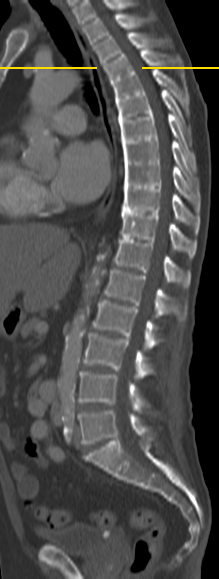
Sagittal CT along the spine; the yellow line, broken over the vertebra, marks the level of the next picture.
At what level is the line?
The slice is at T4.
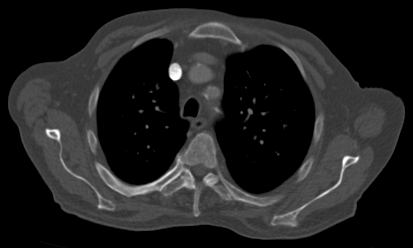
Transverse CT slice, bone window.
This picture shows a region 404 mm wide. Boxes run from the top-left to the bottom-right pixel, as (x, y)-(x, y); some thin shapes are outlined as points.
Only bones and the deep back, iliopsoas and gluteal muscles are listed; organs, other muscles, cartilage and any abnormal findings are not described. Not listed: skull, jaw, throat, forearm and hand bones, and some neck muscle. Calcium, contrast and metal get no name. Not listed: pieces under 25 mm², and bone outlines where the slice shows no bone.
Anatomy:
T4 vertebra: (183, 133)-(216, 168) and (194, 190)-(199, 215)
Part of T5: (163, 169)-(193, 195) and (203, 173)-(230, 200)
Left 2nd rib: (282, 47)-(305, 78)
Left 3rd rib: (314, 116)-(322, 143)
Left 4th rib: (297, 158)-(312, 181)
Left 5th rib: outline (218, 171) (226, 181) (248, 195) (257, 198) (276, 196) (278, 200) (268, 204) (256, 204) (234, 198) (220, 180)
Right 2nd rib: (132, 32)-(159, 46)
Right 3rd rib: (89, 87)-(98, 115)
Right 4th rib: (88, 130)-(96, 154)
Right 5th rib: outline (177, 158) (181, 163) (178, 176) (160, 191) (144, 194) (125, 195) (115, 191) (95, 166) (102, 165) (123, 184) (136, 187) (159, 179) (175, 166)
Sternum: (190, 22)-(240, 44)
Left scapula: outline (345, 155) (358, 156) (358, 160) (344, 170) (335, 188) (299, 212) (296, 224) (271, 222) (275, 215) (294, 210) (332, 187) (339, 178)
Right scapula: outline (48, 128) (60, 131) (61, 157) (65, 165) (111, 201) (114, 205) (112, 209) (98, 207) (98, 198) (94, 190) (65, 169) (59, 156) (59, 144) (45, 133)
Left deep back muscles: (202, 192)-(228, 211)
Right deep back muscles: (160, 190)-(191, 211)